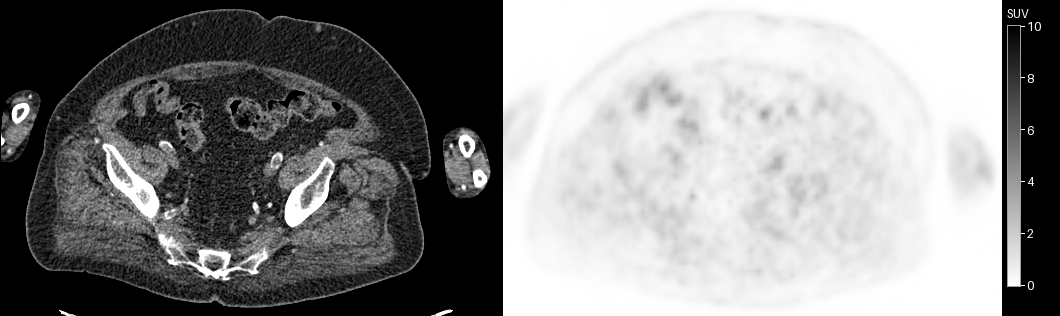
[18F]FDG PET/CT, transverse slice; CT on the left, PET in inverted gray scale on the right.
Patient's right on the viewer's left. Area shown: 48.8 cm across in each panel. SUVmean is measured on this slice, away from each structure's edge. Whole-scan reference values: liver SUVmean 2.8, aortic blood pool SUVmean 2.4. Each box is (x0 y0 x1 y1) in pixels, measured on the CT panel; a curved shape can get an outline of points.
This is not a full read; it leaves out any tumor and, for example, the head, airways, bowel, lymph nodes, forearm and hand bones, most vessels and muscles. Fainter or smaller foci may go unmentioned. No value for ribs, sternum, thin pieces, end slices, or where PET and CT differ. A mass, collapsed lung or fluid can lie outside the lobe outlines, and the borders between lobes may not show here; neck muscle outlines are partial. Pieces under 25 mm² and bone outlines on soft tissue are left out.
The slice passes through the pelvis.
Anatomy and uptake:
Left iliac artery: (272 152 282 165)
Right iliac artery: (160 141 173 152)
Left iliac vein: (264 161 277 175)
Right iliac vein: (167 153 177 168)
Left gluteus maximus: (257 246 388 286); mean SUV 0.8
Right gluteus maximus: (55 223 170 276); mean SUV 0.6
Left gluteus medius: (297 173 393 248); mean SUV 1.1
Right gluteus medius: (60 150 140 229); mean SUV 1.2
Left gluteus minimus: outline 345,166 357,173 356,185 339,208 327,217 315,220 315,213 334,194 338,173; mean SUV 1.0
Right gluteus minimus: outline 83,143 99,150 106,174 125,193 131,206 118,202 101,188 81,154; mean SUV 0.9
Left iliopsoas muscle: (278 140 348 186); mean SUV 1.2
Right iliopsoas muscle: (100 129 165 182); mean SUV 1.1
Left iliac bone: (284 158 334 226); mean SUV 1.6
Right iliac bone: (103 144 157 220) and (158 233 165 243); mean SUV 1.6
Sacrum: outline 171,237 192,263 197,262 200,257 198,250 203,249 227,252 230,255 228,262 235,266 263,249 267,257 257,264 253,274 247,269 232,269 225,277 228,279 211,274 206,276 190,263 174,265 169,262 171,255 166,251 166,243; mean SUV 1.0